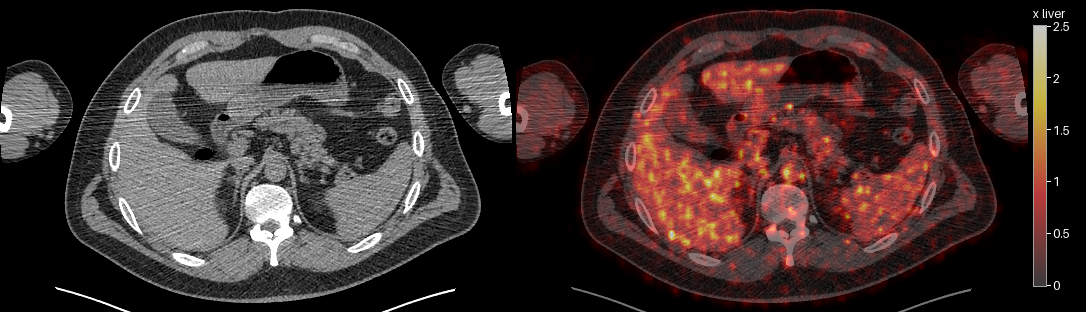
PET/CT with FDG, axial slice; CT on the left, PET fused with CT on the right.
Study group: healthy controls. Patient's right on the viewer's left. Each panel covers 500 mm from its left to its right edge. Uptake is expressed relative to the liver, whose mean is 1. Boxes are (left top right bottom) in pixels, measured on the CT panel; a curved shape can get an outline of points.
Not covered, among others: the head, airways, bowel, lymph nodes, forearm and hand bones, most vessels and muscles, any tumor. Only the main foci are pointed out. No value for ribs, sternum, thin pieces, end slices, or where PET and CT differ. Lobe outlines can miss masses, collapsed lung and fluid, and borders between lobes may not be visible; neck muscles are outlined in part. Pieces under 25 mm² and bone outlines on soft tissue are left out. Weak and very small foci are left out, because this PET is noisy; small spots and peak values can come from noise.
Abdominal level.
Outlined structures:
- Right adrenal gland: (227 172 243 208)
- Gallbladder: (146 93 205 145); mean uptake 0.5 times the liver's
- Liver: (120 72 232 251) and (186 55 278 112); mean uptake on this slice 0.9 times the whole liver's mean
- Pancreas: (261 110 327 162); mean uptake 0.6 times the liver's
- Spleen: (319 146 412 240); mean uptake 0.7 times the liver's
- Stomach: (224 49 350 122); mean uptake 0.2 times the liver's; in or next to it: peak over 2.5 x liver, where the scale ends
- Aorta: (264 159 286 182); mean uptake 1.1 times the liver's
- Inferior vena cava: (232 155 252 171); mean uptake 1.0 times the liver's
- Portal and splenic vein: (226 140 246 152)
- Left deep back muscles: (280 238 340 269); mean uptake 0.2 times the liver's
- Right deep back muscles: (211 242 268 278); mean uptake 0.2 times the liver's
- Left humerus: (499 92 511 115)
- Right humerus: (0 107 11 131)
- Vertebrae (parts of two levels): (246 184 291 235) and (251 225 271 237) and outline 289,233 291,233 288,237 277,244 277,264 271,264 271,247 265,241 254,240 251,235 273,241 278,236 285,236; mean uptake 0.5 times the liver's
- Right ribs: (124 88 140 112) and (109 142 119 170) and (120 197 140 232) and (174 253 203 266)
- Left ribs: (398 79 413 103) and (414 131 424 155) and (405 182 419 212) and (348 233 380 252)